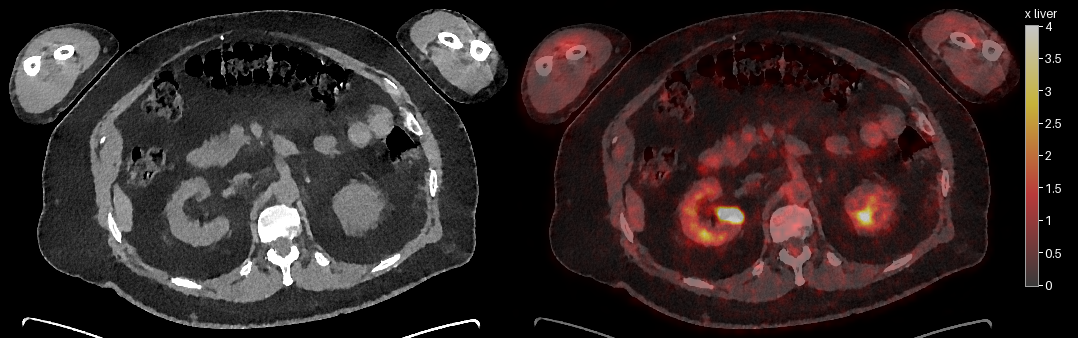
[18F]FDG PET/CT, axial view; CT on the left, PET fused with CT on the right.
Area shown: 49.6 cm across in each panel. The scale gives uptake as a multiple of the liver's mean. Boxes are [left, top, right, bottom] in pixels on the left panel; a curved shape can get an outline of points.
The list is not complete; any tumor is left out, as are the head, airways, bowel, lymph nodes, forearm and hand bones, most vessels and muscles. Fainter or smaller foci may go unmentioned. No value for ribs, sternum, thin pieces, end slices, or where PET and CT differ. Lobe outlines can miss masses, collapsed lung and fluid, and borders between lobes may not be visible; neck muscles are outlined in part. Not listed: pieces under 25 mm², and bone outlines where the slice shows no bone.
Abdominal level.
Left kidney, [332, 180, 383, 231], about 1.5 x liver. Right kidney [166, 177, 228, 245]: about 1.5 x liver. The liver is at [112, 188, 131, 231], here 0.8 times the whole liver's mean. The pancreas is at [205, 134, 244, 164], about 0.7 x liver. Aorta [274, 176, 297, 202]: about 0.9 x liver. IVC: [234, 173, 250, 184]. Left paraspinal muscles [293, 258, 353, 288]: about 0.3 x liver. Right paraspinal muscles, [222, 266, 279, 299], about 0.3 x liver. The vertebrae (parts of two levels) are at [258, 205, 299, 242] and [292, 246, 299, 254] and [268, 249, 274, 261] and [271, 252, 297, 285], about 0.8 x liver. Right ribs at [108, 212, 119, 240] and [240, 263, 251, 274] and [171, 278, 199, 288]. Left ribs at [407, 114, 421, 134] and [430, 170, 436, 194] and [315, 253, 329, 265] and [373, 254, 400, 271].
On PET there is increased uptake at [342, 204, 361, 225], in or next to the left kidney (peak above the display maximum of 4 x liver). On PET there is increased uptake at [186, 229, 200, 240] and [203, 206, 232, 223], in or next to the right kidney (highest among them: peak above the display maximum of 4 x liver).